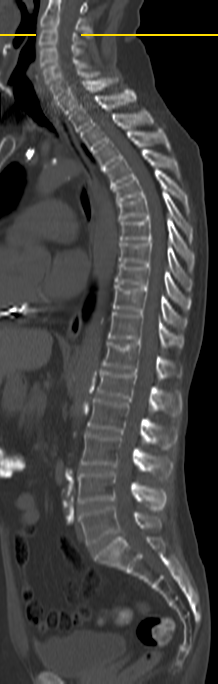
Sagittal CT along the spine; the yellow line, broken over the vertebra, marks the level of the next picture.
Level: C3.
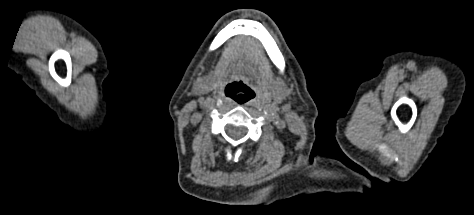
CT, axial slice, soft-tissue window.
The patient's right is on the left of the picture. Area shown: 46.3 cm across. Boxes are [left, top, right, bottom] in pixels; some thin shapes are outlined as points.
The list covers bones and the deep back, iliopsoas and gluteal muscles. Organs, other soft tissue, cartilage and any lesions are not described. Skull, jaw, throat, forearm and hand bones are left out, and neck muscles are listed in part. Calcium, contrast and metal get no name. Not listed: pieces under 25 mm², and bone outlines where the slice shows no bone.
Labeled structures:
Part of C2: [234, 149, 240, 160]
C3 vertebra: [211, 107, 262, 145]
Left humerus: [391, 97, 415, 133]
Right humerus: [49, 49, 71, 87]
Left scapula: [381, 147, 389, 156]